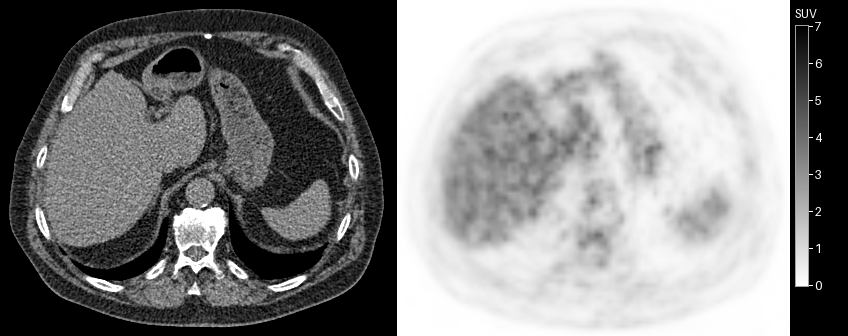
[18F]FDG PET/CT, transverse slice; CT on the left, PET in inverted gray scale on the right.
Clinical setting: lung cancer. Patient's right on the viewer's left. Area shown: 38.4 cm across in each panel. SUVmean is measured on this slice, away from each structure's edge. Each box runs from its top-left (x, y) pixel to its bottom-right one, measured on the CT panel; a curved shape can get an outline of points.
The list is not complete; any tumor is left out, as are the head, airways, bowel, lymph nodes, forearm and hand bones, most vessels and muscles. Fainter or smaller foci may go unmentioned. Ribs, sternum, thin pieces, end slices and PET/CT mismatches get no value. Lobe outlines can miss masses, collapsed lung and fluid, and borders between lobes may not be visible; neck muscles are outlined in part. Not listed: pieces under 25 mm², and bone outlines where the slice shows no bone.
Lower chest and upper abdomen.
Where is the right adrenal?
At (148, 187) to (161, 212).
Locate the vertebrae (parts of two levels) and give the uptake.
At (173, 208) to (223, 277) and (188, 284) to (198, 293); mean SUV 2.6.
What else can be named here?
Stomach with its contents: outline (179, 45) (197, 48) (207, 70) (220, 68) (234, 74) (251, 96) (255, 110) (269, 127) (274, 141) (271, 161) (260, 184) (242, 187) (221, 167) (228, 144) (222, 135) (221, 114) (213, 101) (206, 73) (197, 86) (184, 90) (161, 89) (145, 83) (144, 71) (148, 65) (168, 48); mean SUV 1.8
Portal or splenic vein: (155, 111) to (160, 118)
Spleen: (261, 179) to (331, 240); mean SUV 2.1
Lower lobe of the right lung: outline (162, 227) (166, 231) (163, 246) (154, 263) (141, 272) (126, 278) (102, 278) (82, 269) (115, 270) (137, 261) (158, 243)
Right paraspinal muscles: (133, 273) to (189, 304); mean SUV 0.8
Right ribs: (38, 145) to (46, 166) and (36, 205) to (47, 237) and (145, 262) to (164, 278) and (85, 276) to (121, 290)
Left ribs: (327, 97) to (343, 120) and (349, 154) to (357, 178) and (338, 213) to (349, 238) and (229, 262) to (247, 278) and (270, 274) to (306, 290)
Liver: (44, 71) to (206, 246); mean SUV 2.9
Left paraspinal muscles: (201, 273) to (258, 304); mean SUV 0.9
Lower lobe of the left lung: outline (230, 213) (244, 240) (258, 250) (275, 256) (298, 256) (321, 248) (320, 258) (300, 272) (264, 278) (236, 253); mean SUV 0.4
Aorta: (185, 177) to (214, 206); mean SUV 2.1
IVC: (162, 153) to (180, 172); mean SUV 2.1